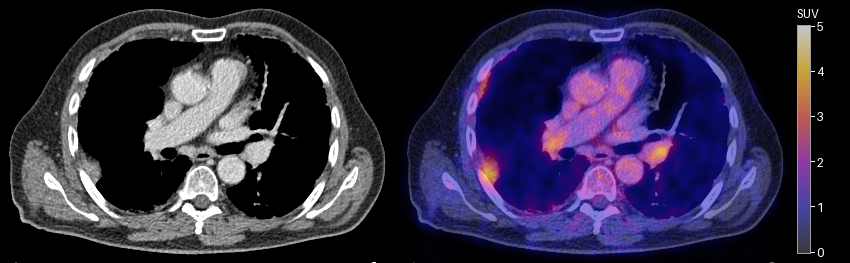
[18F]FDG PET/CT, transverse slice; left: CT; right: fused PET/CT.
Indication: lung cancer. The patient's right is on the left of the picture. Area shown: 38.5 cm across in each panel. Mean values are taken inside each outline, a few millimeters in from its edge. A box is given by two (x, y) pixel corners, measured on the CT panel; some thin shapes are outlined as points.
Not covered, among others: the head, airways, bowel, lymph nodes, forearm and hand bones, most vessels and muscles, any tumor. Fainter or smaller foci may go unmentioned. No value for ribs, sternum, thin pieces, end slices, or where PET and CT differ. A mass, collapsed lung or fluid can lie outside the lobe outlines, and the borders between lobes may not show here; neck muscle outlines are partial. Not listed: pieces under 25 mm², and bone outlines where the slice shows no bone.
Thoracic level.
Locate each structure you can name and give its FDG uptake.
| Structure | Location | Uptake |
|---|---|---|
| left lower lobe | (228, 162)-(314, 217) | SUVmean 0.9 |
| right lower lobe | (94, 151)-(190, 209) | SUVmean 1.0 |
| right middle lobe | (78, 82)-(162, 158) | SUVmean 0.7 |
| left upper lobe | (237, 36)-(330, 179) | SUVmean 0.7 |
| right upper lobe | (80, 40)-(202, 110) and (112, 156)-(128, 161) and (97, 159)-(103, 165) | SUVmean 0.5 |
| aorta | (171, 73)-(205, 104) and (217, 156)-(245, 184) | SUVmean 2.2 |
| pulmonary artery | outline (220, 60) (234, 60) (240, 66) (239, 82) (228, 101) (190, 138) (167, 147) (154, 147) (152, 136) (157, 131) (208, 96) (209, 74) and (257, 145)-(268, 159) | SUVmean 2.1 |
| left deep back muscles | (204, 217)-(239, 239) | SUVmean 1.0 |
| right deep back muscles | (154, 214)-(193, 235) | SUVmean 1.3 |
| left scapula | outline (355, 168) (357, 175) (354, 183) (343, 189) (327, 208) (312, 217) (307, 216) (309, 211) (320, 209) (326, 205) (337, 194) (344, 180) | - |
| right scapula | outline (46, 173) (49, 173) (59, 183) (67, 199) (78, 210) (93, 214) (97, 219) (91, 219) (75, 210) (59, 190) (49, 187) (44, 178) | - |
| sternum | (192, 29)-(225, 40) | - |
| vertebrae (parts of two levels) | (183, 166)-(217, 201) and (181, 206)-(220, 219) and (195, 222)-(202, 233) | SUVmean 2.0 |
| right ribs | (80, 60)-(94, 81) and (69, 94)-(77, 113) and (69, 128)-(76, 155) and outline (81, 173) (85, 174) (93, 183) (97, 192) (105, 200) (103, 204) (112, 213) (119, 216) (109, 215) (92, 198) (81, 179) and (170, 195)-(182, 209) | - |
| left ribs | (309, 59)-(328, 82) and (332, 108)-(339, 127) and (329, 142)-(337, 165) and (295, 183)-(324, 218) | - |
Focal uptake in the chest, right of the midline, next to a right rib and the right lower lobe, at (86, 169)-(96, 178): peak SUV 4.0 in this picture.